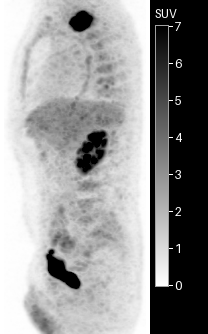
FDG PET of the trunk, maximum intensity projection, lateral view, front of the body on the left, from the shoulders to the upper thighs; darker means more uptake.
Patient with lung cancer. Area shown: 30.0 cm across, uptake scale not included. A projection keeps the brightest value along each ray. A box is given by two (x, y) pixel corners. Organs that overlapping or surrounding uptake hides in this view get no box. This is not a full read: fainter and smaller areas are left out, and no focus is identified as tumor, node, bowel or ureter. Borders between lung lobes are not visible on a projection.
Liver, (21, 97)-(124, 163), projected value about SUV 3.0. Urinary bladder, (45, 248)-(81, 289), peak over SUV 7, where the scale ends. Kidney region, (69, 123)-(111, 177), peak over SUV 7, where the scale ends.
An area of increased uptake lies at the level of the chest, covering (67, 9)-(95, 33); peak over SUV 7, where the scale ends.